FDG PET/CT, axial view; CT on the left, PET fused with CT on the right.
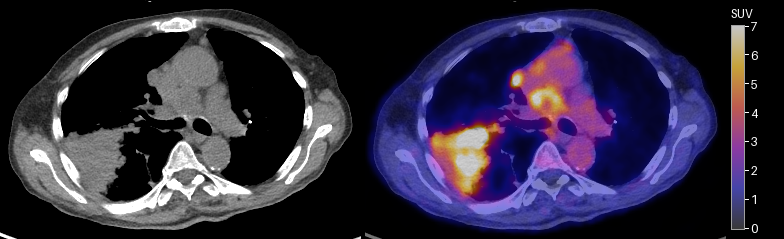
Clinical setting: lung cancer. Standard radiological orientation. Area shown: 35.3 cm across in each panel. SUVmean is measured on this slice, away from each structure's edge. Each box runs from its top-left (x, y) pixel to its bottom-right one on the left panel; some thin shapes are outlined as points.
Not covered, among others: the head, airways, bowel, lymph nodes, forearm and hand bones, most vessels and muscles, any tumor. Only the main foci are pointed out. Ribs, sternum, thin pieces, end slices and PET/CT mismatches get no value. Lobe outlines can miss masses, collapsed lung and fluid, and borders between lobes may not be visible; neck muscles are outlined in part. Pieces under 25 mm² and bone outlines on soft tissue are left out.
The slice passes through the chest.
[{"structure": "left lower lobe", "location": "(222, 147) to (270, 184)", "uptake": "SUVmean about 0.9"}, {"structure": "right lower lobe", "location": "(111, 132) to (181, 200)", "uptake": "SUVmean about 1.2"}, {"structure": "left upper lobe", "location": "(209, 28) to (304, 174)", "uptake": "SUVmean about 0.7"}, {"structure": "right upper lobe", "location": "(62, 33) to (185, 143)", "uptake": "SUVmean about 0.7"}, {"structure": "aorta", "location": "(174, 47) to (218, 86) and (202, 135) to (230, 169)", "uptake": "SUVmean about 3.2"}, {"structure": "pulmonary artery", "location": "(210, 99) to (234, 132)"}, {"structure": "left deep back muscles", "location": "(193, 190) to (221, 206)", "uptake": "SUVmean about 1.6"}, {"structure": "right deep back muscles", "location": "(161, 193) to (184, 211)", "uptake": "SUVmean about 1.4"}, {"structure": "left scapula", "location": "outline (326, 124) (331, 127) (330, 130) (313, 141) (304, 165) (291, 181) (286, 183) (288, 175) (297, 169) (305, 159) (308, 145) (316, 130)"}, {"structure": "right scapula", "location": "outline (36, 149) (47, 155) (57, 177) (66, 187) (79, 193) (86, 200) (85, 202) (79, 201) (57, 181) (47, 163) (36, 160) (31, 155) (31, 151)"}, {"structure": "sternum", "location": "(159, 18) to (193, 31)"}, {"structure": "vertebrae (parts of two levels)", "location": "(166, 142) to (199, 172) and (193, 176) to (202, 183) and (171, 179) to (202, 197) and (168, 180) to (180, 186) and (205, 186) to (217, 194) and (158, 194) to (169, 204)", "uptake": "SUVmean about 2.4"}, {"structure": "right ribs", "location": "(79, 54) to (99, 74) and (57, 89) to (67, 105) and (54, 121) to (62, 140) and (62, 156) to (79, 186) and outline (165, 168) (168, 169) (169, 177) (153, 206) (126, 212) (112, 209) (145, 196) (162, 180)"}, {"structure": "left ribs", "location": "(263, 43) to (284, 58) and (294, 74) to (305, 88) and (303, 109) to (311, 129) and (276, 150) to (298, 180) and outline (203, 167) (212, 174) (250, 192) (222, 192) (203, 173)"}]
An area of increased uptake lies in the chest, right of the midline, next to the right upper lobe, covering (67, 124) to (131, 192); peak over SUV 7, where the scale ends. A focus of increased uptake lies in the chest, right of the midline, next to the right upper lobe, at (146, 73) to (157, 87); peak over SUV 7, where the scale ends. Focal uptake in the chest, near the midline, at (164, 86) to (199, 111): peak over SUV 7, where the scale ends.